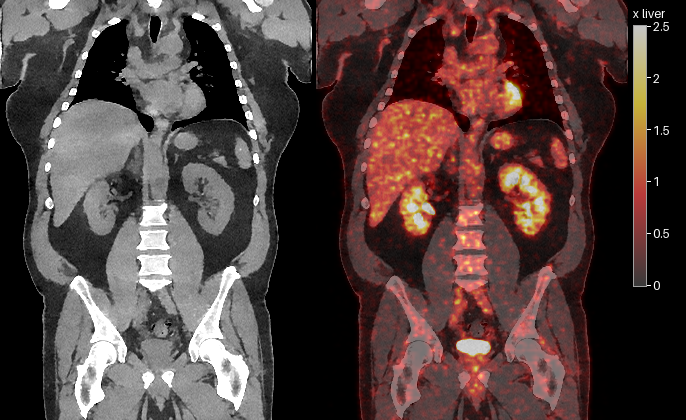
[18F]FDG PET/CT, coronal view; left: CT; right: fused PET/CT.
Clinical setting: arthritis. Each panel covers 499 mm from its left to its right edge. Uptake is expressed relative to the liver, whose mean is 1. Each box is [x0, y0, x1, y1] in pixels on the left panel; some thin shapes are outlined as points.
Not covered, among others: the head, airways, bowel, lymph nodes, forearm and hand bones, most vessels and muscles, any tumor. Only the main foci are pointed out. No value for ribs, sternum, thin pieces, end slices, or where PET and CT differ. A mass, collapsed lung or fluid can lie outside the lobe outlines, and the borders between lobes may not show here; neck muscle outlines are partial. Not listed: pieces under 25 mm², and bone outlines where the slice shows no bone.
The plane lies in the middle of the trunk.
| Structure | Location | Uptake |
|---|---|---|
| left adrenal gland | [175, 152, 178, 160] | - |
| right adrenal gland | [126, 149, 139, 171] | - |
| urinary bladder | [141, 339, 171, 354] | peak above 2.5 times the liver's mean, the top of the scale |
| left kidney | [182, 162, 234, 234] | mean uptake 1.8 times the liver's |
| right kidney | [83, 180, 114, 234] | mean uptake 2.2 times the liver's |
| liver | [49, 99, 146, 225] | here 1.0 times the whole liver's mean |
| left lower lobe | outline 229,97 237,99 242,106 246,126 239,120 224,115 197,119 191,123 180,124 172,128 175,121 188,120 205,109 207,105 215,104 | mean uptake 0.2 times the liver's |
| right lower lobe | [70, 81, 134, 109] and [140, 114, 153, 130] | mean uptake 0.2 times the liver's |
| right middle lobe | [79, 67, 129, 88] | mean uptake 0.3 times the liver's |
| left upper lobe | [183, 16, 237, 104] | mean uptake 0.3 times the liver's |
| right upper lobe | [84, 21, 127, 69] | mean uptake 0.2 times the liver's |
| pancreas | [214, 156, 226, 165] | - |
| spleen | [235, 137, 251, 168] | mean uptake 0.9 times the liver's |
| stomach | [173, 131, 197, 149] | mean uptake 1.2 times the liver's |
| myocardium | [180, 84, 204, 116] | mean uptake 1.8 times the liver's |
| left atrium | [143, 79, 182, 111] | mean uptake 0.9 times the liver's |
| aorta | [147, 127, 164, 198] and [157, 36, 181, 51] | mean uptake 0.8 times the liver's |
| left iliac vein | [158, 287, 175, 313] | mean uptake 0.8 times the liver's |
| right iliac vein | [132, 287, 145, 326] | mean uptake 1.0 times the liver's |
| inferior vena cava | [146, 109, 157, 115] | - |
| portal and splenic vein | [212, 151, 218, 155] | - |
| pulmonary artery | [140, 57, 180, 76] | mean uptake 1.0 times the liver's |
| left gluteus medius | [230, 281, 254, 348] | mean uptake 0.2 times the liver's |
| right gluteus medius | [57, 291, 79, 369] | mean uptake 0.2 times the liver's |
| left gluteus minimus | [220, 300, 239, 349] | mean uptake 0.2 times the liver's |
| right gluteus minimus | [76, 301, 91, 355] | mean uptake 0.2 times the liver's |
| left iliopsoas | [167, 209, 220, 328] | mean uptake 0.2 times the liver's |
| right iliopsoas | [89, 219, 139, 328] | mean uptake 0.2 times the liver's |
| left ilium and acetabulum | outline 227,266 234,266 239,276 229,287 221,304 217,325 221,332 221,338 206,340 197,350 198,355 193,360 188,350 190,341 196,327 218,294 222,274 | mean uptake 0.5 times the liver's |
| left pubic bone | [161, 369, 173, 385] | mean uptake 0.7 times the liver's |
| right ilium and acetabulum | outline 76,275 83,277 93,303 111,322 125,344 125,359 122,363 118,359 118,352 111,346 108,344 95,344 91,341 94,325 90,311 76,290 70,286 70,282 | mean uptake 0.4 times the liver's |
| right pubic bone | [142, 371, 153, 386] | mean uptake 0.5 times the liver's |
| left femur | [199, 339, 248, 409] | mean uptake 0.3 times the liver's |
| right femur | [75, 341, 115, 418] | mean uptake 0.2 times the liver's |
| left humerus | [257, 0, 271, 4] | - |
| left scapula | [244, 0, 261, 10] | mean uptake 0.4 times the liver's |
| right scapula | [49, 0, 68, 8] | mean uptake 0.6 times the liver's |
| vertebrae (parts of five levels) | [149, 0, 160, 6] and [140, 204, 165, 224] and [138, 229, 168, 248] and [138, 255, 170, 273] and [140, 279, 169, 289] | mean uptake 0.9 times the liver's |
| right ribs | [108, 17, 119, 24] and [92, 30, 98, 36] and [82, 51, 87, 59] and [75, 70, 81, 76] and [69, 89, 75, 95] and [62, 102, 67, 109] and [53, 119, 59, 126] and [48, 139, 53, 148] and [45, 164, 48, 170] and [45, 197, 52, 208] | - |
| left ribs | [192, 12, 203, 19] and [212, 24, 219, 30] and [225, 45, 229, 50] and [230, 61, 235, 68] and [235, 80, 240, 86] and [239, 96, 246, 103] and [244, 111, 251, 119] and [249, 130, 256, 139] and [253, 154, 258, 163] and [253, 195, 258, 205] | - |
Increased uptake in or close to the left kidney lies at [188, 169, 204, 185], [204, 174, 220, 194] and [218, 196, 228, 213]; brightest of these: peak above 2.5 times the liver's mean, the top of the scale. On PET there is increased uptake at [90, 189, 104, 211], [96, 212, 109, 228] and [105, 202, 118, 214], in or next to the right kidney (brightest of these: peak above 2.5 times the liver's mean, the top of the scale).